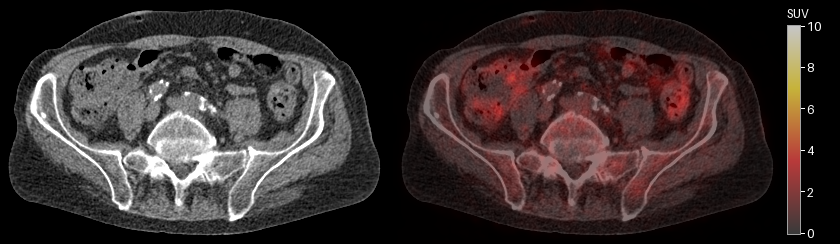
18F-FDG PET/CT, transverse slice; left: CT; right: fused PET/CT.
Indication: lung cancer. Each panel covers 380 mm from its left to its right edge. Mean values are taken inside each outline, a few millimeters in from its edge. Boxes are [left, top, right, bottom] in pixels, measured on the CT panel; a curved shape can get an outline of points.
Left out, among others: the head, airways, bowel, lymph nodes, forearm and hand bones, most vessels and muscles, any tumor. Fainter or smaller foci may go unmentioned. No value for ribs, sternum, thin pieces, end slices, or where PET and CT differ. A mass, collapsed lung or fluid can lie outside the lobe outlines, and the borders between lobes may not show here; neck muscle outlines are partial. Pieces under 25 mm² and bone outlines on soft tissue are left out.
Pelvis.
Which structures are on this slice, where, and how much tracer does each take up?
On this slice:
Left iliac artery: [183, 91, 222, 117]
Right iliac artery: [147, 81, 166, 101]; SUVmean 1.1
Left iliac vein: [167, 96, 202, 120]; SUVmean 1.3
Right iliac vein: [144, 102, 159, 121]
Left deep back muscles: [186, 188, 222, 220]; SUVmean 0.7
Right deep back muscles: [137, 182, 173, 217]; SUVmean 0.7
Left gluteus maximus: [257, 187, 302, 211]; SUVmean 0.5
Right gluteus maximus: [81, 187, 106, 203]
Left gluteus medius: outline 335,105 342,108 348,124 347,151 342,160 327,171 298,178 276,191 263,191 264,182 284,164 326,140; SUVmean 0.8
Right gluteus medius: outline 34,122 93,165 105,179 106,187 103,189 50,160 32,135 30,125; SUVmean 0.6
Left iliopsoas: [226, 99, 260, 135] and outline 309,96 310,115 297,140 276,149 258,146 257,141 290,130 300,120; SUVmean 0.7
Right psoas: [118, 93, 145, 132]; SUVmean 0.8
Right iliacus: [78, 135, 86, 140]
Left ilium: outline 320,70 327,71 334,79 322,105 320,134 267,172 254,190 253,203 248,211 236,220 229,220 229,190 243,174 249,150 279,152 301,137 311,115 314,73; SUVmean 1.2
Right ilium: outline 49,71 56,73 57,110 66,129 87,147 120,153 120,163 133,193 128,211 120,209 112,200 112,190 100,168 32,114 30,104 37,82; SUVmean 1.0
Sacrum: outline 204,148 218,152 245,150 248,157 245,166 223,180 211,183 206,178 197,178 192,181 179,200 168,175 143,174 123,161 124,156 134,150 152,156 160,152 177,158 194,155; SUVmean 1.4
Vertebra: [147, 111, 214, 151]; SUVmean 1.6